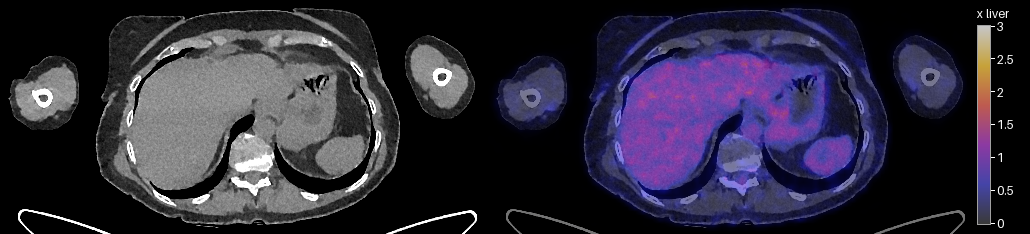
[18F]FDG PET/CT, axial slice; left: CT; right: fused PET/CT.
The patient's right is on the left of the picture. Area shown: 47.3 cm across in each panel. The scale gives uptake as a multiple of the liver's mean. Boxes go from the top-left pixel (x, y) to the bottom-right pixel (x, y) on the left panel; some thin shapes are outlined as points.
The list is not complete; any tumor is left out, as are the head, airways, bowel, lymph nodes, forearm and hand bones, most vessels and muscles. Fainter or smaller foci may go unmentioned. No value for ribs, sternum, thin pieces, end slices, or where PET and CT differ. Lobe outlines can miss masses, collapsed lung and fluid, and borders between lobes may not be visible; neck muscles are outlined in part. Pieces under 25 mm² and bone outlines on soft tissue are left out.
Level of the lung bases and upper abdomen.
Outlined structures:
Liver: (133, 51) to (304, 190); mean uptake on this slice 1.0 times the whole liver's mean
Lower lobe of the left lung: outline (374, 133) (372, 152) (361, 178) (324, 193) (291, 182) (280, 170) (274, 153) (276, 151) (293, 171) (308, 179) (333, 182) (363, 164) (370, 155)
Lower lobe of the right lung: outline (248, 116) (252, 116) (252, 124) (230, 142) (226, 168) (217, 184) (192, 198) (173, 198) (159, 191) (184, 191) (209, 180) (224, 159) (234, 126)
Middle lobe of the right lung: (155, 51) to (183, 67)
Spleen: (316, 134) to (366, 175); about 0.9 x liver
Stomach with its contents: (273, 67) to (336, 148); about 0.7 x liver
Aorta: (253, 116) to (275, 138); about 0.8 x liver
IVC: (228, 110) to (238, 118)
Left paraspinal muscles: (260, 188) to (306, 211); about 0.2 x liver
Right paraspinal muscles: (204, 189) to (251, 211); about 0.2 x liver
Left humerus: (433, 67) to (452, 85); about 0.2 x liver
Right humerus: (32, 88) to (52, 107); about 0.2 x liver
Vertebrae (parts of two levels): (234, 136) to (260, 152) and (241, 163) to (269, 170) and (231, 179) to (270, 196)
Right ribs: (158, 46) to (177, 59) and (130, 77) to (140, 90) and (127, 111) to (132, 125) and (127, 141) to (134, 162) and (153, 191) to (175, 205) and (193, 194) to (209, 203)
Left ribs: (318, 37) to (331, 46) and (350, 63) to (362, 76) and (369, 100) to (376, 113) and (375, 132) to (380, 151) and (346, 174) to (366, 191) and (301, 192) to (317, 200)